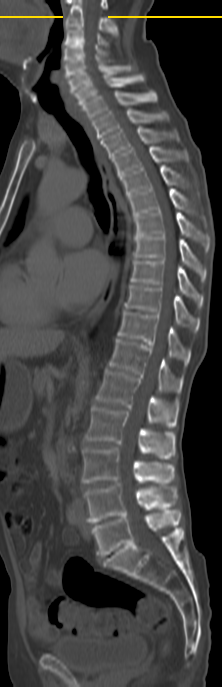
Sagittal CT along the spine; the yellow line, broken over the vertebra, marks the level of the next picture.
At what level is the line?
The line runs through the body of C2.
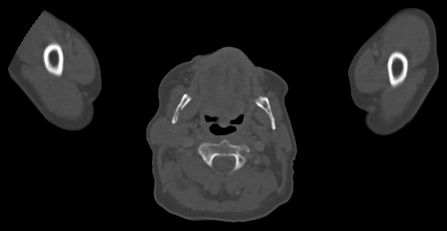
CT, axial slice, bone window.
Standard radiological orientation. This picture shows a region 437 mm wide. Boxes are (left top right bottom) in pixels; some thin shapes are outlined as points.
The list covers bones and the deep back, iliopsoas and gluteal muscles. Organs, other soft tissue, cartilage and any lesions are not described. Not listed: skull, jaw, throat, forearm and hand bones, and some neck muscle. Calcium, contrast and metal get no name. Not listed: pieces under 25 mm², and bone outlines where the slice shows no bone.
[{"structure": "C2 vertebra", "location": "(199 140 248 170)"}, {"structure": "left humerus", "location": "(387 49 407 87)"}, {"structure": "right humerus", "location": "(43 40 63 76)"}]